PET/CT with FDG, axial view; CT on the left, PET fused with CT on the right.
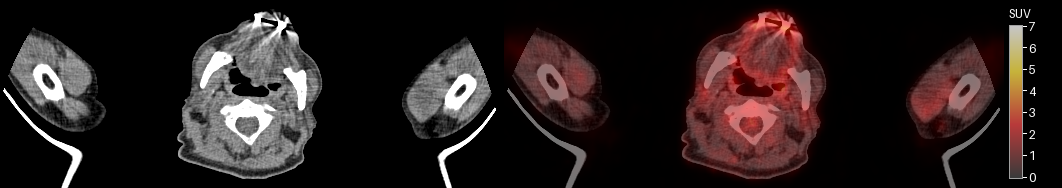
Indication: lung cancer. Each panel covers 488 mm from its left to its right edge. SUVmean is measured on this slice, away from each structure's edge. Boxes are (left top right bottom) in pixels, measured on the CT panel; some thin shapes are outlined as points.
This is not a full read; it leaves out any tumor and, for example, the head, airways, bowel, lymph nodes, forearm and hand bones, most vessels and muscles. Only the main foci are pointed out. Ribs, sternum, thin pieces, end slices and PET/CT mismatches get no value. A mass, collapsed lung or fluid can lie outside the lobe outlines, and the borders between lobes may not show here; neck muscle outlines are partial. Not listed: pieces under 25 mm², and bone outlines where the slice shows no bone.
Level of the upper cervical spine.
Structures:
- Left humerus: (444 74 475 110); SUVmean about 0.7
- Right humerus: (33 63 63 100); SUVmean about 0.7
- Cervical vertebra: outline 245,100 273,108 267,112 270,121 250,144 242,135 248,139 257,133 259,117 254,114 239,116 234,120 232,130 222,113 225,106 236,106; SUVmean about 2.1
There is a focus of increased uptake at the level of the upper neck, over 4 cm in front of the spine (peak SUV 3.4 in this picture), at (248 17 287 32). Focal uptake at the level of the upper neck, left of the midline, in front of the spine, at (274 82 280 91): peak SUV 2.9 in this picture.